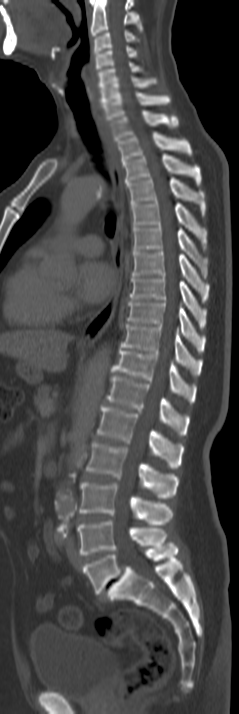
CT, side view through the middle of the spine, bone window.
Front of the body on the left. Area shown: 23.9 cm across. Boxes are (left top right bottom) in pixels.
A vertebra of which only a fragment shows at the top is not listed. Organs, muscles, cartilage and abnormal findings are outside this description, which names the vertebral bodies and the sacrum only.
The vertebral bodies shown are:
- C2: (92 0 107 35) (only partly shown)
- C3: (95 34 110 49)
- C4: (97 53 111 65)
- C5: (100 69 115 83)
- C6: (102 84 119 101)
- C7: (105 102 122 116)
- T1: (112 120 130 137)
- T2: (119 138 140 158)
- T3: (126 159 147 179)
- T4: (129 180 155 202)
- T5: (134 204 160 224)
- T6: (134 228 161 248)
- T7: (134 253 164 275)
- T8: (134 279 164 299)
- T9: (131 303 164 323)
- T10: (126 327 160 350)
- T11: (118 351 156 377)
- T12: (109 378 147 407)
- L1: (100 408 136 440)
- L2: (89 444 127 475)
- L3: (81 483 116 512)
- L4: (78 522 113 554)
- L5: (84 555 119 588)
- Sacrum and coccyx: (108 558 202 692)